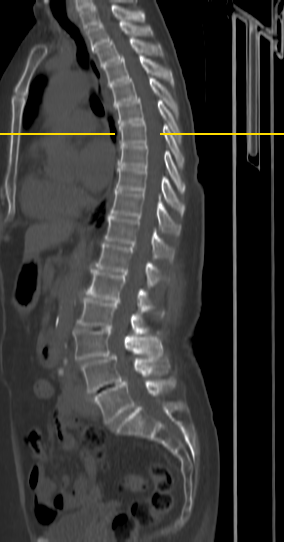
The yellow line on this side view shows where the following axial slice lies.
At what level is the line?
Level: T7.
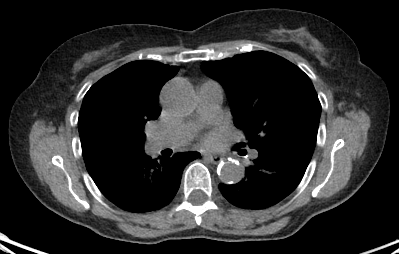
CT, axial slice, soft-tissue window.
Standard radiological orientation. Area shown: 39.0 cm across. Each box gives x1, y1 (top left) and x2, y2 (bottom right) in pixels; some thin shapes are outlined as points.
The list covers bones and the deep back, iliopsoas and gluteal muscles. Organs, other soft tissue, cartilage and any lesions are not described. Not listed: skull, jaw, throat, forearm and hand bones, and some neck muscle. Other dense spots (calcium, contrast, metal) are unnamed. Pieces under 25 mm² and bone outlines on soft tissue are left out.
| Structure | Location |
|---|---|
| part of T6 | x1=195 y1=216 x2=200 y2=223 |
| T7 | x1=184 y1=163 x2=211 y2=198 and x1=168 y1=201 x2=217 y2=216 |
| left rib 4 | x1=300 y1=65 x2=315 y2=80 |
| left rib 5 | x1=319 y1=94 x2=327 y2=110 |
| left rib 6 | x1=317 y1=126 x2=325 y2=147 |
| left rib 7 | x1=292 y1=163 x2=314 y2=200 |
| right rib 4 | x1=76 y1=84 x2=89 y2=101 |
| right rib 5 | x1=70 y1=113 x2=77 y2=126 |
| right rib 6 | x1=73 y1=139 x2=81 y2=158 |
| right rib 7 | x1=85 y1=176 x2=107 y2=207 |
| sternum | x1=177 y1=49 x2=212 y2=61 |
| left scapula | x1=313 y1=140 x2=343 y2=195 |
| right scapula | x1=52 y1=156 x2=88 y2=207 |
| left paraspinal muscles | x1=203 y1=212 x2=240 y2=228 |
| right paraspinal muscles | x1=158 y1=212 x2=193 y2=227 |